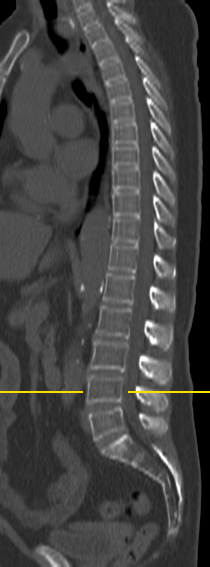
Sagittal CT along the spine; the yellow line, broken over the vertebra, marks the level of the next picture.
The slice is at L4.
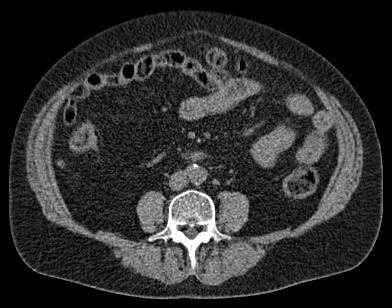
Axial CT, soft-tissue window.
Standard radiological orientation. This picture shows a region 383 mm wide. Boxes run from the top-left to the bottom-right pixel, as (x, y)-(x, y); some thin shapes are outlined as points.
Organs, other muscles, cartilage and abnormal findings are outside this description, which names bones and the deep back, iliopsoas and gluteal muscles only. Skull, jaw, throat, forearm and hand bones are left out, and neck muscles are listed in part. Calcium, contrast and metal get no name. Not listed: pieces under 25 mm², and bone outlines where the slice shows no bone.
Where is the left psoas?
At (220, 192)-(247, 230).
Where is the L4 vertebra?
Outline (187, 191) (201, 192) (212, 200) (215, 228) (229, 237) (216, 240) (211, 236) (206, 242) (200, 242) (193, 251) (193, 267) (190, 252) (183, 242) (172, 237) (150, 240) (165, 230) (173, 198).
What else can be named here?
Right deep back muscles: (122, 244)-(187, 280)
Left deep back muscles: (199, 243)-(258, 282)
Right psoas: (139, 192)-(163, 230)